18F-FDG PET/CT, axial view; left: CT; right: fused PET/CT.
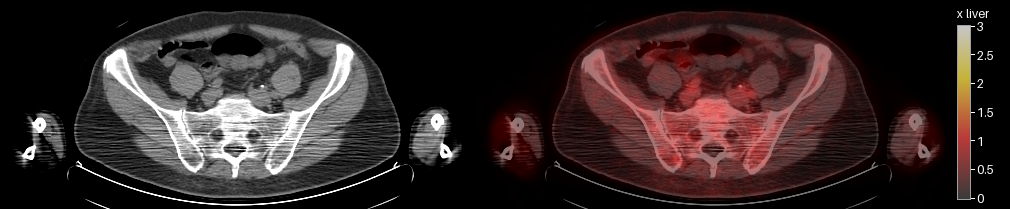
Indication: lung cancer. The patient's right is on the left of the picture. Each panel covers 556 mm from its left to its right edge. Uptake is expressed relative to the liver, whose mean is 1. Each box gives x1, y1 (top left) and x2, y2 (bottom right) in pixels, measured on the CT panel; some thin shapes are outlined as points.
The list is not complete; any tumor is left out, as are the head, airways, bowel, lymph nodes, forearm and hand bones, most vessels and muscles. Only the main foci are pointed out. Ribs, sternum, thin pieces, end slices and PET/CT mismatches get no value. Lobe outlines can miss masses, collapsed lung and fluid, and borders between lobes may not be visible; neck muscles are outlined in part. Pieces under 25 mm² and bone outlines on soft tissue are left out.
Pelvic level.
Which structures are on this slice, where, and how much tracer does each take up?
On this slice:
- Left iliac artery: x1=271 y1=91 x2=276 y2=96
- Right iliac artery: x1=211 y1=78 x2=221 y2=87
- Left iliac vein: x1=248 y1=88 x2=270 y2=105; mean uptake 0.7 times the liver's
- Right iliac vein: x1=201 y1=89 x2=215 y2=103
- Left deep back muscles: x1=241 y1=161 x2=264 y2=178; mean uptake 0.4 times the liver's
- Right deep back muscles: x1=205 y1=160 x2=229 y2=177; mean uptake 0.5 times the liver's
- Left gluteus maximus: x1=290 y1=135 x2=337 y2=169; mean uptake 0.3 times the liver's
- Right gluteus maximus: x1=135 y1=137 x2=179 y2=169; mean uptake 0.3 times the liver's
- Left gluteus medius: outline 357,70 365,78 365,91 357,110 346,120 303,144 302,137 314,117 345,92; mean uptake 0.3 times the liver's
- Right gluteus medius: outline 106,78 117,83 164,127 170,138 169,145 157,143 112,108 104,88; mean uptake 0.4 times the liver's
- Left gluteus minimus: x1=329 y1=91 x2=340 y2=100
- Left psoas: x1=271 y1=65 x2=299 y2=95; mean uptake 0.3 times the liver's
- Left iliacus: outline 333,61 334,72 328,86 305,107 293,108 290,104 303,96 313,82 323,77; mean uptake 0.3 times the liver's
- Right psoas: x1=170 y1=65 x2=202 y2=95; mean uptake 0.4 times the liver's
- Right iliacus: outline 136,74 179,101 181,105 172,109 155,102 140,88; mean uptake 0.5 times the liver's
- Left ilium: outline 339,44 352,51 344,82 316,107 286,164 276,173 271,173 265,165 270,150 287,131 292,112 309,108 330,84 337,64; mean uptake 0.7 times the liver's
- Right ilium: outline 117,50 124,52 133,79 149,98 164,109 181,111 180,118 184,129 202,155 202,164 196,171 188,169 179,158 168,128 156,111 104,68 105,59; mean uptake 0.7 times the liver's
- Sacrum: x1=182 y1=98 x2=291 y2=175; mean uptake 0.8 times the liver's